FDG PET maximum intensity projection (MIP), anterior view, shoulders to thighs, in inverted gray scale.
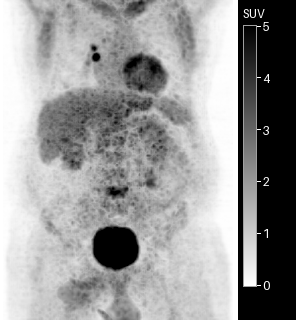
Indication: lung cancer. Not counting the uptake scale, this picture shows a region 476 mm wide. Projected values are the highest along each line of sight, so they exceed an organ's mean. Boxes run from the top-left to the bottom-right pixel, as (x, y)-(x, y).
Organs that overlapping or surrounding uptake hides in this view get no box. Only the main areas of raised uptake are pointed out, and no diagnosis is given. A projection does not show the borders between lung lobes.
Heart (91, 43)-(170, 96): peak above the display maximum of SUV 5. The liver is at (39, 88)-(145, 165), around SUV 2.8 as projected. The spleen is at (142, 95)-(191, 128), around SUV 2.2 as projected. Left kidney, (135, 113)-(175, 168), SUV up to 4.5 here. Right kidney, (55, 119)-(93, 171), SUV up to 4.6 here. Bladder (91, 224)-(139, 272): peak above the display maximum of SUV 5.
There is a focus of increased uptake in the chest, right of the midline (peak above the display maximum of SUV 5), at (91, 52)-(101, 62). There is a focus of increased uptake over the spine (peak above the display maximum of SUV 5), at (107, 187)-(124, 197). A focus of increased uptake lies in the chest, right of the midline, at (90, 44)-(97, 51); peak above the display maximum of SUV 5. Increased uptake in the chest, left of the midline covers (124, 0)-(152, 14) (SUV up to 4.6 here). Focal uptake in the lower neck or upper chest, right of the midline, at (95, 4)-(111, 12): SUV up to 3.4 here.